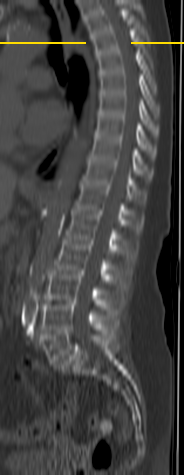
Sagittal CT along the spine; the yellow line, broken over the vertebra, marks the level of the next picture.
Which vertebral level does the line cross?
The line runs through the body of T5.
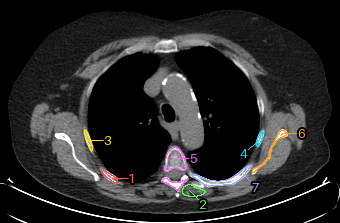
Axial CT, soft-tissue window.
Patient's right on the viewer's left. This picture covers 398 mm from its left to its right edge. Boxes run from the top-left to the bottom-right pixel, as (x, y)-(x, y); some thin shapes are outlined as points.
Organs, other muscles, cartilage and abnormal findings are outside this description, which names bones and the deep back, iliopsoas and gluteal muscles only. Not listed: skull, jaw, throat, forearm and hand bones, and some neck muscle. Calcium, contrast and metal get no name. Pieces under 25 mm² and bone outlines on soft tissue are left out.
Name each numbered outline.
1: right 5th rib
2: left deep back muscles
3: right 4th rib
4: left 5th rib
5: T5 vertebra
6: left scapula
7: left 6th rib
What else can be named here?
Part of T6: (194, 182)-(202, 186)
Left 3rd rib: (233, 59)-(247, 76)
Left 4th rib: (257, 99)-(263, 114)
Right 3rd rib: (87, 77)-(96, 95)
Sternum: (157, 40)-(176, 52)
Right scapula: (55, 133)-(97, 180)
Right deep back muscles: (146, 184)-(173, 197)